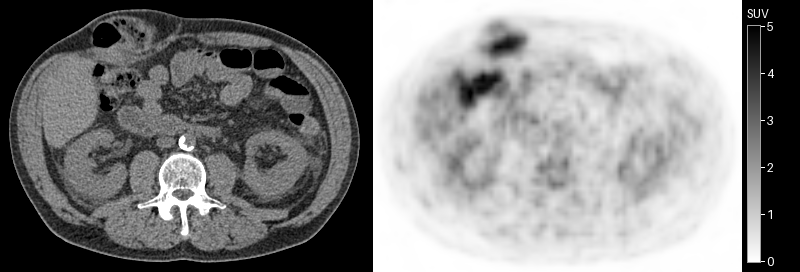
18F-FDG PET/CT, axial slice; left: CT; right: PET, darker meaning more uptake.
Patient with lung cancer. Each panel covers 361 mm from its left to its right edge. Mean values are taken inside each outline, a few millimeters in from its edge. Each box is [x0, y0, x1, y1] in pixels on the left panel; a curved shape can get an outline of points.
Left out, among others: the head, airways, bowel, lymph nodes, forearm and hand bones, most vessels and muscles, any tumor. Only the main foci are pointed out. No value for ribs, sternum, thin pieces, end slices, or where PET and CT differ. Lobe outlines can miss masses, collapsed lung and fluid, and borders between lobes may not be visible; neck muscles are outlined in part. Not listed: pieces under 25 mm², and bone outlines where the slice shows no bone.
Abdomen.
Left kidney [243, 130, 306, 195]: SUVmean 1.7. The right kidney is at [64, 128, 126, 197], SUVmean 1.9. Liver, [40, 58, 97, 147], SUVmean 1.8. Aorta: [178, 133, 196, 149]. Inferior vena cava: [157, 136, 174, 147]. The left deep back muscles are at [190, 207, 260, 247], SUVmean 0.7. The right deep back muscles are at [107, 210, 180, 246], SUVmean 0.8. Left psoas [206, 155, 234, 195]: SUVmean 0.9. Right psoas [130, 151, 157, 195]: SUVmean 1.0. The vertebra is at outline 175,155 197,159 205,171 205,194 225,205 210,206 208,212 201,214 199,207 187,204 186,234 181,234 183,221 179,204 173,203 169,207 168,218 160,214 156,204 138,206 160,194 161,167, SUVmean 1.9.
There is increased uptake outside the named organs at [121, 38, 143, 50] (peak SUV 4.8 in this picture). Uptake is also increased at [88, 75, 125, 102] (peak above SUV 5, the top of the scale).